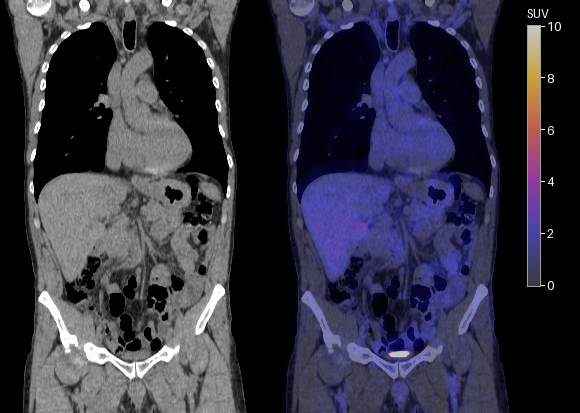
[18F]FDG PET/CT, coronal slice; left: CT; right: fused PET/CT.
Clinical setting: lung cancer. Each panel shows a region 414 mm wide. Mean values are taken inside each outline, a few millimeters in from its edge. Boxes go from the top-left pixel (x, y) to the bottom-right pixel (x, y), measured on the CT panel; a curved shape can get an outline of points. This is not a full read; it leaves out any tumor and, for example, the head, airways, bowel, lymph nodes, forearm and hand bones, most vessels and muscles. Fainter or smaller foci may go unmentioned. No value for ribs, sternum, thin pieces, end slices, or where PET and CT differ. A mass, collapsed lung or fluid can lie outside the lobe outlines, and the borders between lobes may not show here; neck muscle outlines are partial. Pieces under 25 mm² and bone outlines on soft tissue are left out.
The plane lies in the middle of the trunk.
Urinary bladder, (121, 351) to (149, 359), peak over SUV 10, where the scale ends. Liver, (38, 174) to (109, 280) and (114, 181) to (127, 201), SUVmean about 2.0. Left lower lobe (178, 134) to (226, 192): SUVmean about 0.3. Right lower lobe (34, 104) to (106, 199): SUVmean about 0.4. The right middle lobe is at (49, 98) to (111, 134), SUVmean about 0.5. Left upper lobe (147, 23) to (219, 141): SUVmean about 0.3. The right upper lobe is at (45, 23) to (116, 103), SUVmean about 0.4. Pancreas (105, 214) to (125, 256) and (144, 200) to (165, 219): SUVmean about 1.4. The spleen is at (200, 183) to (220, 199). The stomach is at (137, 179) to (190, 226), SUVmean about 1.3. Myocardium, outline (156, 114) (164, 114) (171, 120) (176, 121) (190, 137) (192, 144) (191, 155) (187, 161) (177, 168) (156, 171) (149, 168) (142, 157) (142, 139) (150, 157) (158, 165) (172, 165) (179, 162) (186, 152) (186, 142) (180, 132) (165, 122) (158, 122) (153, 119), SUVmean about 1.3. The right atrium is at (106, 116) to (139, 162), SUVmean about 1.5. Left ventricle (142, 118) to (185, 164): SUVmean about 1.6. Right ventricle: (136, 156) to (141, 162). Aorta, (120, 54) to (152, 126) and (128, 228) to (135, 243), SUVmean about 1.5. Left external iliac or femoral artery at (168, 327) to (172, 333). The right external iliac artery is at (96, 325) to (100, 331). Left external iliac or femoral vein at (164, 332) to (172, 343). Right external iliac or femoral vein: (96, 332) to (101, 343). Inferior vena cava, (106, 178) to (119, 213) and (106, 151) to (120, 169), SUVmean about 1.3. The portal and splenic vein is at (141, 207) to (146, 212). Pulmonary artery (133, 79) to (156, 103): SUVmean about 1.6. Left gluteus minimus: (210, 302) to (221, 331). Right gluteus minimus, (43, 309) to (54, 340), SUVmean about 0.6. The left iliopsoas is at (173, 295) to (209, 373), SUVmean about 0.6. The right iliopsoas is at (57, 302) to (94, 343) and (56, 367) to (79, 384), SUVmean about 0.6. Left pubic bone, outline (164, 346) (168, 348) (179, 346) (179, 349) (168, 361) (159, 359) (139, 377) (136, 372) (136, 362) (149, 359), SUVmean about 1.3. The left ilium is at outline (216, 285) (220, 285) (223, 288) (223, 294) (215, 302) (202, 331) (195, 333) (200, 316) (208, 307), SUVmean about 1.4. The right acetabulum and pubic bone are at outline (87, 343) (93, 344) (97, 348) (104, 348) (115, 359) (127, 364) (133, 364) (133, 377) (130, 379) (111, 361) (104, 361) (103, 363) (90, 361) (84, 350) (84, 344), SUVmean about 1.3. Right ilium and acetabulum, outline (42, 292) (47, 293) (55, 306) (64, 328) (75, 337) (76, 345) (70, 345) (67, 350) (62, 343) (57, 323) (49, 309) (38, 300), SUVmean about 1.2. The left clavicle is at (162, 0) to (171, 6). Right clavicle at (79, 0) to (88, 11). The right humerus is at (27, 0) to (50, 15), SUVmean about 0.7. Right ribs: (78, 25) to (89, 29) and (61, 33) to (69, 39) and (49, 46) to (56, 53) and (42, 63) to (47, 71) and (40, 81) to (45, 90) and (38, 100) to (43, 110) and (35, 123) to (39, 133) and (31, 149) to (34, 161) and (29, 181) to (33, 192). Left ribs at (165, 21) to (174, 27) and (183, 28) to (191, 34) and (197, 42) to (204, 48) and (206, 60) to (213, 68) and (213, 79) to (217, 87) and (216, 100) to (220, 111) and (219, 125) to (223, 136) and (227, 155) to (231, 168) and (226, 186) to (229, 198).